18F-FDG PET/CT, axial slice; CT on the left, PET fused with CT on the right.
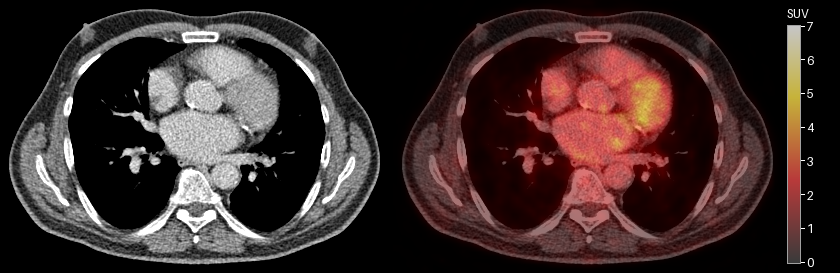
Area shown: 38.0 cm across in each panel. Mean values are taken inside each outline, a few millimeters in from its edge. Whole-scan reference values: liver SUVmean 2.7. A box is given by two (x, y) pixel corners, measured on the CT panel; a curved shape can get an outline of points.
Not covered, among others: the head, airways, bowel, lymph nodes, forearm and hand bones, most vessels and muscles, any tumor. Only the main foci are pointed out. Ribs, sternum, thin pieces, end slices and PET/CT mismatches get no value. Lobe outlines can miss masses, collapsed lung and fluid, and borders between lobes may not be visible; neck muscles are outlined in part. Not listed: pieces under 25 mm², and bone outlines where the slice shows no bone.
Thoracic level.
Structures:
Left lower lobe: (231, 128)-(323, 231); SUVmean 0.6, well below the liver
Right lower lobe: (70, 124)-(179, 227); SUVmean 0.6, well below the liver
Right middle lobe: (69, 41)-(170, 138); SUVmean 0.6, well below the liver
Left upper lobe: outline (243, 39) (276, 48) (303, 71) (316, 91) (323, 129) (304, 130) (262, 149) (254, 147) (277, 123) (283, 93) (277, 70) (241, 46) (238, 42); SUVmean 0.4, well below the liver
Right upper lobe: (134, 39)-(183, 54)
Myocardium: (226, 73)-(279, 127); SUVmean 3.6, above the liver
Left atrium: (164, 110)-(237, 158); SUVmean 2.5, similar to the liver
Right atrium: (147, 64)-(182, 109); SUVmean 2.4, similar to the liver
Right ventricle: (191, 47)-(253, 84); SUVmean 2.1, below the liver
Aorta: (184, 79)-(220, 109) and (211, 164)-(239, 189); SUVmean 2.2, below the liver
Left deep back muscles: (201, 224)-(240, 247); SUVmean 0.7
Right deep back muscles: (152, 222)-(188, 246); SUVmean 0.7
Left scapula: (323, 158)-(354, 202)
Right scapula: outline (38, 157) (41, 158) (49, 179) (58, 188) (67, 204) (60, 201) (52, 188) (39, 175) (36, 167)
Sternum: (182, 31)-(218, 42)
Vertebra: (175, 170)-(216, 203) and (177, 213)-(216, 231); SUVmean 1.9
Right ribs: (78, 55)-(99, 74) and (64, 98)-(71, 115) and (64, 139)-(73, 169) and (78, 192)-(100, 226) and outline (172, 198) (175, 200) (175, 207) (163, 224) (151, 232) (135, 235) (160, 217) (168, 209)
Left ribs: (297, 61)-(314, 81) and (321, 105)-(328, 123) and (321, 142)-(330, 167) and (300, 182)-(319, 217) and outline (218, 200) (234, 219) (254, 233) (256, 237) (245, 235) (234, 229) (217, 210) (216, 203)